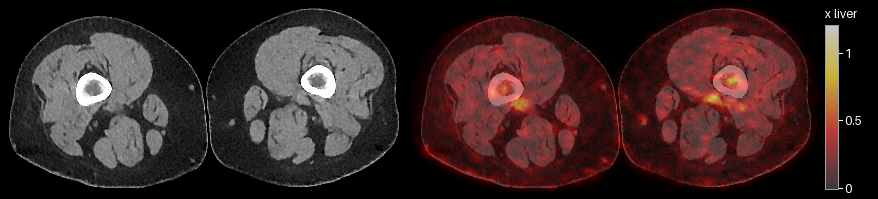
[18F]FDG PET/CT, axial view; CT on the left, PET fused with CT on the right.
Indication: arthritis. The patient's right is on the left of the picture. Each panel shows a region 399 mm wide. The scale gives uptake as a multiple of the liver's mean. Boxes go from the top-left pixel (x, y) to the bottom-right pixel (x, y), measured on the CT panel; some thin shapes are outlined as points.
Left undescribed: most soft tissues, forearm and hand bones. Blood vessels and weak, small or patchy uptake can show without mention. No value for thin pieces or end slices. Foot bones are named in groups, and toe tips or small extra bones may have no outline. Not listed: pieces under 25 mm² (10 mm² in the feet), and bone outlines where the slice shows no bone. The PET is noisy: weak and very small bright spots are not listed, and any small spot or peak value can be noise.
The slice passes through the thighs.
[{"structure": "left femur", "location": "(301, 64) to (336, 96)", "uptake": "mean uptake 0.4 times the liver's"}, {"structure": "right femur", "location": "(75, 71) to (111, 106)", "uptake": "mean uptake 0.4 times the liver's"}]